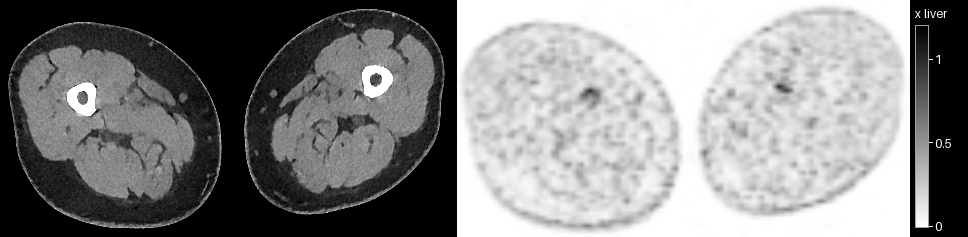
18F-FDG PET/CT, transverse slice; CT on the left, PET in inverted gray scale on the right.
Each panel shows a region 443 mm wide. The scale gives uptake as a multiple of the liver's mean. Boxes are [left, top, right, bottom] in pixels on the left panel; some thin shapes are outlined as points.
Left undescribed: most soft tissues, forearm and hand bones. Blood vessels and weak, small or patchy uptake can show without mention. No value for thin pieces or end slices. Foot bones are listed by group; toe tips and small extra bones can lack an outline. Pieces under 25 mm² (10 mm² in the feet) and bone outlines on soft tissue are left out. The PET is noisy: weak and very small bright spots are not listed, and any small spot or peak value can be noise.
The slice passes through the thighs.
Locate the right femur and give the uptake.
At [66, 81, 96, 114]; mean uptake 0.2 times the liver's.
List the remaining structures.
Left femur: [363, 64, 393, 97]; mean uptake 0.1 times the liver's